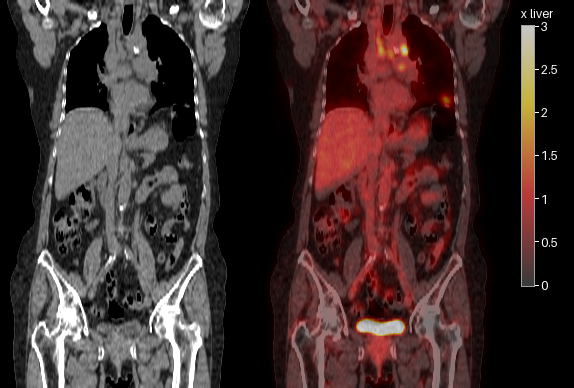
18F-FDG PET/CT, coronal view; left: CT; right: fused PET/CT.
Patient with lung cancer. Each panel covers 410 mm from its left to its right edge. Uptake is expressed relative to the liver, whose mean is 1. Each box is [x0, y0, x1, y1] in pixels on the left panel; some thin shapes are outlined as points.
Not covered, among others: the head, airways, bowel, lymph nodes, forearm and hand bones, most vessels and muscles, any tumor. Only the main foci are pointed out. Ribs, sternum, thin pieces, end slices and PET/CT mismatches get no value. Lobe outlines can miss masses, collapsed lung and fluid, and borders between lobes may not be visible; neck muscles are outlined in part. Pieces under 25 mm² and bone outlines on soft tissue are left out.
The plane lies in the middle of the trunk.
Outlined structures:
Urinary bladder: [97, 322, 140, 334]; peak above 3 times the liver's mean, the top of the scale
Liver: [55, 106, 121, 199]; mean uptake on this slice 1.0 times the whole liver's mean
Left lower lobe: [152, 103, 162, 112]
Right lower lobe: [89, 103, 107, 109]
Right middle lobe: [66, 75, 106, 112]; mean uptake 0.4 times the liver's
Left upper lobe: [142, 16, 193, 109]; mean uptake 0.3 times the liver's
Right upper lobe: [67, 25, 107, 80]; mean uptake 0.3 times the liver's
Pancreas: [142, 153, 155, 165]; mean uptake 0.5 times the liver's
Stomach: [130, 125, 168, 152]; mean uptake 0.6 times the liver's
Right thyroid lobe: [120, 0, 123, 8]
Left atrium: [113, 81, 147, 109]; mean uptake 0.8 times the liver's
Right atrium: [110, 103, 125, 115]
Aorta: [118, 169, 131, 212] and [127, 34, 145, 49]; mean uptake 0.9 times the liver's
Left iliac artery: outline 136,266 139,266 139,271 142,275 142,281 144,282 147,291 147,296 144,293 143,288 141,287 and [124, 244, 134, 262]
Right iliac artery: outline 113,250 115,250 114,262 110,268 107,269 103,277 99,278 97,284 94,284 95,278 105,263 108,262
Left iliac vein: [143, 297, 150, 306]
Left common iliac vein: [116, 244, 120, 252]
Right iliac vein: [89, 285, 95, 299]
Right common iliac vein: [108, 244, 112, 252]
Inferior vena cava: [105, 156, 116, 240] and [113, 110, 128, 140]; mean uptake 0.8 times the liver's
Portal and splenic vein: [142, 163, 145, 168]
Pulmonary artery: [134, 56, 149, 71] and [114, 66, 130, 77]; mean uptake 1.1 times the liver's
Left gluteus medius: [193, 269, 207, 318]; mean uptake 0.3 times the liver's
Right gluteus medius: [29, 266, 47, 328]; mean uptake 0.3 times the liver's
Left gluteus minimus: [183, 278, 193, 321]; mean uptake 0.3 times the liver's
Right gluteus minimus: [43, 272, 59, 321]; mean uptake 0.4 times the liver's
Left iliopsoas: outline 138,235 149,247 158,285 160,282 166,282 167,278 171,278 172,275 179,272 184,263 186,263 185,271 181,277 158,300 158,303 155,303 155,300 152,299 143,284 140,271; mean uptake 0.3 times the liver's
Right iliopsoas: outline 94,241 99,241 100,247 98,271 94,281 91,282 85,293 82,296 78,296 77,291 61,277 59,269 62,272 68,272 69,275 78,275 79,278 82,278 86,253; mean uptake 0.3 times the liver's
Left ilium and acetabulum: outline 193,253 197,253 202,265 188,278 182,296 178,300 179,312 177,315 171,315 170,312 167,312 166,315 161,315 157,321 153,322 150,331 150,316 159,300 165,297 183,277; mean uptake 0.3 times the liver's
Left inferior pubic (ischiopubic) ramus: [129, 344, 135, 359]
Right ilium and acetabulum: outline 42,250 47,250 60,277 73,288 79,297 88,334 83,334 83,329 80,328 79,322 75,318 70,318 69,315 66,318 60,318 58,315 60,297 56,282 46,266 38,262; mean uptake 0.3 times the liver's
Right inferior pubic (ischiopubic) ramus: [99, 347, 104, 359]
Left clavicle: [170, 6, 177, 15]
Right clavicle: [89, 13, 96, 18]
Left femur: [155, 313, 201, 387]; mean uptake 0.2 times the liver's
Right femur: [31, 313, 80, 387]; mean uptake 0.2 times the liver's
Left humerus: [200, 0, 224, 27]; mean uptake 0.1 times the liver's
Right humerus: [36, 0, 50, 27]; mean uptake 0.2 times the liver's
Right ribs: [91, 22, 99, 30] and [76, 38, 79, 43] and [66, 53, 68, 58] and [64, 69, 66, 74] and [63, 84, 65, 93] and [62, 100, 65, 109] and [60, 113, 63, 121] and [57, 128, 60, 137] and [53, 147, 55, 155] and [49, 175, 51, 184]
Left ribs: [162, 19, 169, 27] and [178, 34, 183, 40] and [190, 50, 193, 55] and [193, 63, 195, 71] and [194, 78, 196, 87] and [194, 97, 197, 102] and [195, 113, 198, 121] and [200, 128, 202, 137] and [203, 153, 205, 162] and [203, 188, 205, 196]
There is a focus of increased uptake in the chest, left of the midline, next to the aorta and the left upper lobe (peak above 3 times the liver's mean, the top of the scale), at [140, 47, 148, 55]. There is a focus of increased uptake in the chest, near the midline (peak uptake 1.9 times the liver's mean), at [116, 38, 124, 55]. There is a focus of increased uptake in the left lung field, in or next to the left upper lobe (peak uptake 1.9 times the liver's mean), at [182, 97, 189, 102]. There is a focus of increased uptake in the chest, near the midline, next to the aorta (peak uptake 1.6 times the liver's mean), at [127, 50, 133, 58].